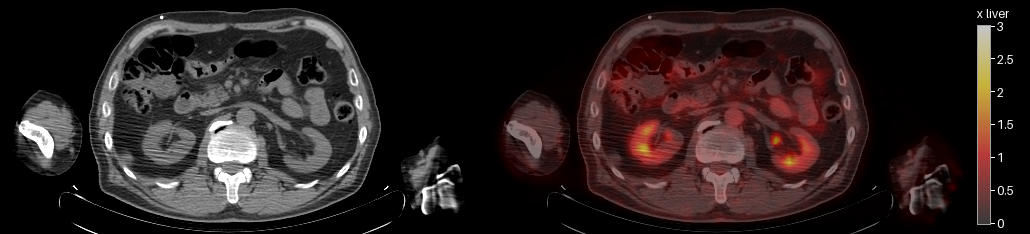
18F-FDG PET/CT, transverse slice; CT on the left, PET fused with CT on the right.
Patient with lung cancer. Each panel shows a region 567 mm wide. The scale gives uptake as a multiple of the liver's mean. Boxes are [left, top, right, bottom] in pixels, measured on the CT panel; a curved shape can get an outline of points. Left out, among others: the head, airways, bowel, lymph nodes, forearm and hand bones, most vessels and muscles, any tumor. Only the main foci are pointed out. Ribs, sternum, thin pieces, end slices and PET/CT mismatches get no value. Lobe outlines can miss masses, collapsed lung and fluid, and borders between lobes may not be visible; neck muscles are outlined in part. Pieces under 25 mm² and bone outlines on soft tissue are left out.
Abdomen.
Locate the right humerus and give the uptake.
At [20, 121, 52, 156]; mean uptake 0.2 times the liver's.
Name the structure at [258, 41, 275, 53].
Stomach.
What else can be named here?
Left kidney: [284, 127, 331, 172]; mean uptake 1.0 times the liver's
Inferior vena cava: [206, 109, 217, 113]
Left humerus: [422, 187, 432, 206]
Vertebrae (parts of two levels): [207, 130, 255, 162] and [215, 168, 219, 175] and [244, 169, 250, 181] and [219, 173, 244, 202]; mean uptake 0.3 times the liver's
Right ribs: [109, 75, 116, 88] and [103, 103, 109, 116] and [105, 133, 111, 148] and [124, 168, 134, 178] and [157, 182, 177, 187]
Left ribs: [349, 70, 357, 85] and [356, 97, 362, 109] and [360, 128, 366, 142] and [337, 164, 349, 176] and [295, 181, 317, 188]
Right psoas: [198, 147, 205, 164]
Aorta: [236, 107, 254, 125]; mean uptake 0.7 times the liver's
Pancreas: [199, 86, 228, 107]; mean uptake 0.5 times the liver's
Right kidney: [143, 121, 194, 163]; mean uptake 1.1 times the liver's
Left deep back muscles: [240, 178, 305, 211]; mean uptake 0.3 times the liver's
Right deep back muscles: [156, 181, 224, 211]; mean uptake 0.3 times the liver's
Left psoas: [261, 153, 264, 163]